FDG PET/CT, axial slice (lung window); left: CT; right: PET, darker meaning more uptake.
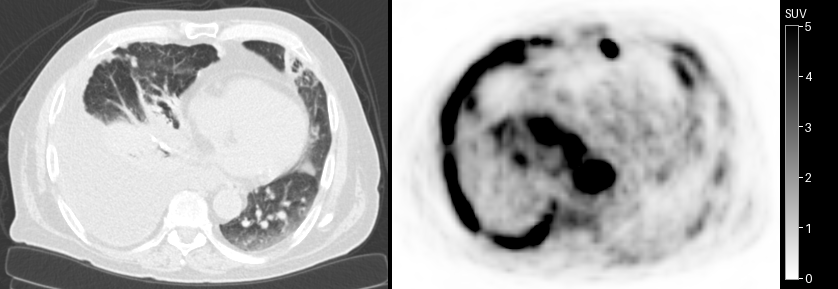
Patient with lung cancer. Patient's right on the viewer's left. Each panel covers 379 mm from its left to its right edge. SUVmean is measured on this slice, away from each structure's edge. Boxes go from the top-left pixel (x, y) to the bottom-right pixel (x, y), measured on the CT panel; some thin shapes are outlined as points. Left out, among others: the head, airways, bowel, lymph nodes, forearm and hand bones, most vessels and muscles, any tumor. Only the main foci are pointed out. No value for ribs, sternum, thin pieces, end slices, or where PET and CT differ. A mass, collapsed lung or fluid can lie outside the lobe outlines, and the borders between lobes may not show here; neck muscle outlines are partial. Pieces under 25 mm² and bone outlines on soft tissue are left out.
Thoracic level.
| Structure | Location | Uptake |
|---|---|---|
| left lower lobe | (219, 171) to (318, 252) | SUVmean 0.8 |
| left upper lobe | (290, 82) to (330, 181) and (242, 40) to (281, 72) and (297, 61) to (303, 69) | SUVmean 0.8 |
| myocardium | outline (285, 99) (300, 103) (306, 111) (306, 142) (300, 156) (286, 170) (273, 176) (260, 175) (257, 172) (260, 168) (275, 165) (290, 152) (299, 133) (299, 117) (293, 110) (284, 109) (261, 125) (240, 122) (270, 103) | SUVmean 1.4 |
| left atrium | (208, 140) to (259, 175) | SUVmean 1.6 |
| right atrium | (185, 88) to (229, 144) | SUVmean 1.6 |
| left ventricle | (236, 110) to (298, 167) | SUVmean 1.5 |
| right ventricle | (219, 77) to (287, 124) | SUVmean 1.2 |
| aorta | (213, 190) to (241, 219) | SUVmean 1.7 |
| left deep back muscles | (190, 248) to (230, 269) | SUVmean 1.0 |
| right deep back muscles | (142, 247) to (179, 267) | SUVmean 0.8 |
| left scapula | (319, 215) to (331, 225) | - |
| sternum | (185, 24) to (218, 38) | - |
| vertebrae (parts of two levels) | (168, 201) to (207, 227) and (169, 231) to (177, 240) and (195, 235) to (204, 240) and (168, 238) to (204, 253) | - |
| right ribs | (88, 43) to (101, 56) and (50, 86) to (64, 122) and (47, 146) to (58, 181) and outline (59, 202) (64, 203) (69, 208) (84, 230) (84, 238) (89, 242) (83, 241) (74, 232) (63, 216) and (138, 221) to (168, 251) | - |
| left ribs | (293, 42) to (310, 59) and (328, 96) to (336, 132) and (321, 156) to (333, 189) and outline (316, 208) (320, 209) (312, 226) (295, 246) (290, 247) (294, 241) (294, 233) (311, 211) and outline (208, 223) (213, 237) (226, 248) (261, 261) (240, 261) (220, 251) (204, 231) | - |
An area of increased uptake lies in the chest, right of the midline, covering (97, 113) to (224, 200); peak above SUV 5, the top of the scale. A focus of increased uptake lies in the chest, left of the midline, next to the sternum, at (206, 38) to (227, 59); peak above SUV 5, the top of the scale. An area of increased uptake lies in the chest, right of the midline, covering (47, 36) to (168, 250); peak above SUV 5, the top of the scale. Focal uptake in the chest, left of the midline, next to the left upper lobe, at (281, 60) to (301, 88): peak above SUV 5, the top of the scale. Focal uptake in the chest, left of the midline, next to the left upper lobe and a left rib, at (281, 45) to (311, 71): peak SUV 4.5 in this picture. Focal uptake in the chest, near the midline, next to the spine, at (178, 209) to (197, 217): peak SUV 3.5 in this picture. At the edge of a vertebra, degenerative change or muscle can take up FDG; infection, inflammation or a tumor can look the same.